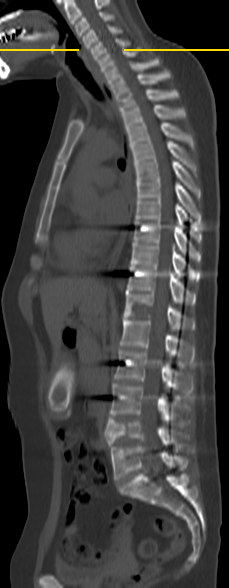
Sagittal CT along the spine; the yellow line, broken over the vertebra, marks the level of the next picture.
Level: C5.
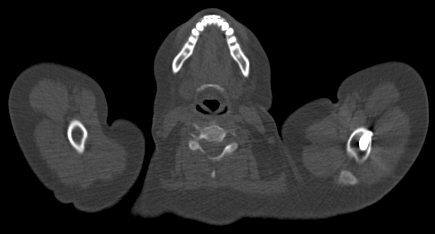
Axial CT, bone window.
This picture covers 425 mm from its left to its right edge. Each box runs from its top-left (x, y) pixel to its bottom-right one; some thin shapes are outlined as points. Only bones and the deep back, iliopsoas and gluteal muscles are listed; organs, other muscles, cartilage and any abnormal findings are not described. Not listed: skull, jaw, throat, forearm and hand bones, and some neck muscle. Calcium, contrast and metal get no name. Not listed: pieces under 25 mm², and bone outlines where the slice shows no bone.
Labeled structures:
C5 vertebra: (189, 124) to (235, 149)
Part of C6: (210, 142) to (237, 160) and (193, 142) to (203, 151)
Left humerus: (346, 126) to (371, 163)
Right humerus: (68, 119) to (87, 155)
Left scapula: (338, 170) to (357, 185)
Left deep back muscles (part): (219, 158) to (241, 181)
Right deep back muscles (part): (185, 159) to (204, 178)